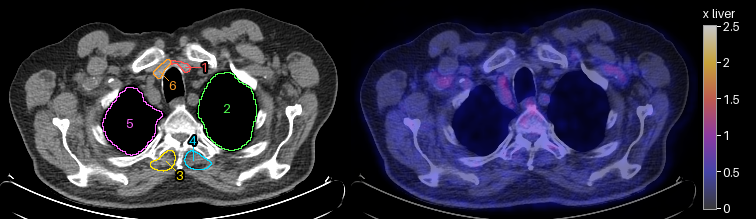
[18F]FDG PET/CT, axial slice; left: CT; right: fused PET/CT.
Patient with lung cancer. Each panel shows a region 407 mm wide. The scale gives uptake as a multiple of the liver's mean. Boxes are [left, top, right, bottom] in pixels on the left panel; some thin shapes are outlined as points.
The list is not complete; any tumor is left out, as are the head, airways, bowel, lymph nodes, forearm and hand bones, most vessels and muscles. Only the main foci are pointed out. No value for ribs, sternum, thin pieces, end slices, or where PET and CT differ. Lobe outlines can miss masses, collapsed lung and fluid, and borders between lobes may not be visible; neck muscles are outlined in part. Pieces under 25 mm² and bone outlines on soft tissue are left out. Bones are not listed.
Lower neck and top of the chest.
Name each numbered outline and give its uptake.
1: left thyroid lobe
2: left upper lobe, mean uptake 0.2 times the liver's
3: right deep back muscles, mean uptake 0.5 times the liver's
4: left deep back muscles, mean uptake 0.4 times the liver's
5: right upper lobe, mean uptake 0.2 times the liver's
6: right thyroid lobe